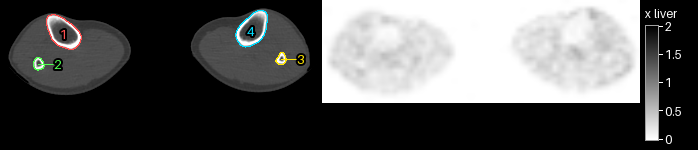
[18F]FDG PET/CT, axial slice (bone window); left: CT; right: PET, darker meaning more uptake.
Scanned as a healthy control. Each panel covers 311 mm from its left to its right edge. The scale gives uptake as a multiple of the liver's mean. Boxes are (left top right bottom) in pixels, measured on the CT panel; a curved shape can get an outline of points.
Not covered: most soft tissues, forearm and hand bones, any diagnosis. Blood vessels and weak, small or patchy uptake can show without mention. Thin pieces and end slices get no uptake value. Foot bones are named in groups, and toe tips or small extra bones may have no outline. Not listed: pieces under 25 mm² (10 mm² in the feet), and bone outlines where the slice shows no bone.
The slice passes through the lower legs.
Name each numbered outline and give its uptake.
1: right tibia, mean uptake 0.1 times the liver's
2: right fibula
3: left fibula
4: left tibia, mean uptake 0.1 times the liver's